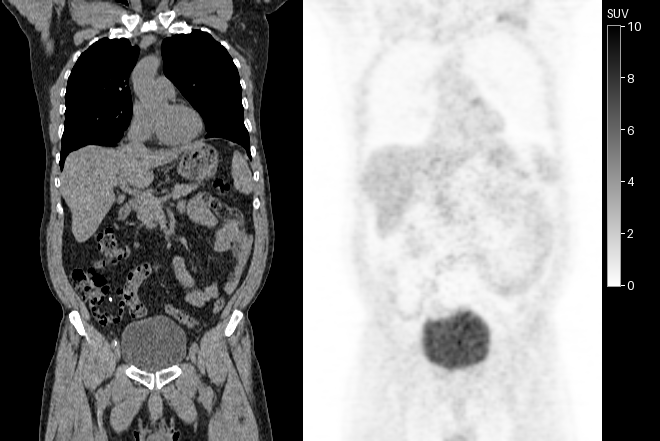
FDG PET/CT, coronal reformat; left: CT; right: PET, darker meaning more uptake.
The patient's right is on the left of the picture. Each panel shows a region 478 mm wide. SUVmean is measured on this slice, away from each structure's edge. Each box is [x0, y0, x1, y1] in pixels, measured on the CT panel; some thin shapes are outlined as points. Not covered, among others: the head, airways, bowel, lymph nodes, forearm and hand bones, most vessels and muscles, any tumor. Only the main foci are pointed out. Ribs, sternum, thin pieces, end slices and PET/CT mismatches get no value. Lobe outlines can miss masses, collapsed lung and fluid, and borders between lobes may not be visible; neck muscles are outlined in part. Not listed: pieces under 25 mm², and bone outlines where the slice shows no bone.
The plane lies in the middle of the trunk.
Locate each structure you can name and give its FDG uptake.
| Structure | Location | Uptake |
|---|---|---|
| urinary bladder | [121, 315, 185, 371] | peak SUV 9.1 in this picture |
| liver | [60, 144, 187, 241] | SUVmean 1.9 |
| left lower lobe | [206, 124, 250, 157] | SUVmean 0.2, well below the liver |
| right lower lobe | outline 98,129 101,131 114,131 116,129 117,131 122,131 122,134 114,145 86,143 68,151 62,160 62,168 60,168 62,137 76,131 97,131 | SUVmean 0.2, well below the liver |
| right middle lobe | [63, 101, 131, 136] | SUVmean 0.3, well below the liver |
| left upper lobe | [161, 30, 243, 130] | SUVmean 0.3, well below the liver |
| right upper lobe | [65, 38, 137, 115] | SUVmean 0.3, well below the liver |
| pancreas | [136, 199, 158, 230] and [171, 184, 198, 198] | SUVmean 1.6, below the liver |
| spleen | [231, 152, 252, 194] | SUVmean 1.4, below the liver |
| stomach | [176, 143, 217, 181] | SUVmean 1.6, below the liver |
| myocardium | outline 173,103 185,103 193,107 203,120 203,128 200,134 191,142 170,145 169,143 161,142 157,138 156,122 165,137 176,141 186,139 197,128 195,116 187,110 173,110 170,108 | SUVmean 1.4, below the liver |
| right atrium | [129, 103, 154, 140] | SUVmean 1.2, below the liver |
| left ventricle | [156, 107, 196, 140] | SUVmean 1.4, below the liver |
| aorta | [132, 54, 166, 113] | SUVmean 1.3, below the liver |
| left external iliac artery | [192, 342, 197, 350] | - |
| right external iliac artery | [110, 338, 116, 346] | - |
| left external iliac or femoral vein | [189, 345, 195, 361] | - |
| right external iliac or femoral vein | [113, 343, 119, 359] | - |
| inferior vena cava | [124, 133, 144, 153] | - |
| portal and splenic vein | outline 121,184 127,184 131,190 150,193 157,199 161,199 165,195 170,196 159,204 150,204 137,196 123,192 120,189 | SUVmean 1.4, below the liver |
| pulmonary artery | [155, 77, 174, 97] | SUVmean 1.4, below the liver |
| left gluteus minimus | [236, 323, 238, 329] | - |
| left iliopsoas | [198, 317, 229, 384] | SUVmean 1.1 |
| right iliopsoas | [82, 325, 111, 389] | SUVmean 1.1 |
| left pubic bone | [156, 364, 181, 387] | SUVmean 1.7 |
| left ilium | [225, 310, 241, 335] | SUVmean 1.6 |
| right pubic bone | [124, 364, 153, 389] | SUVmean 1.8 |
| right ilium | outline 72,310 76,310 79,315 81,326 83,327 87,341 85,336 77,331 68,316 | SUVmean 1.3 |
| left clavicle | [159, 11, 174, 27] | SUVmean 1.1 |
| right clavicle | [121, 15, 138, 31] | SUVmean 1.6 |
| sternum | [140, 21, 156, 31] | - |
| right ribs | [110, 28, 122, 38] and [89, 38, 97, 44] and [73, 51, 79, 61] and [63, 71, 69, 78] and [60, 88, 64, 95] and [60, 105, 64, 113] and [58, 124, 62, 138] and [56, 154, 59, 162] and [56, 178, 59, 187] and [56, 203, 62, 213] | - |
| left ribs | [175, 23, 191, 33] and [201, 28, 210, 33] and [220, 41, 228, 48] and [232, 58, 239, 67] and [240, 79, 244, 87] and [242, 98, 247, 108] and [244, 120, 250, 130] and [251, 146, 254, 155] and [253, 171, 257, 179] and [253, 199, 258, 207] | - |
A focus of increased uptake lies in the lower neck or upper chest, left of the midline, at [195, 15, 205, 20]; peak SUV 3.4 in this picture.